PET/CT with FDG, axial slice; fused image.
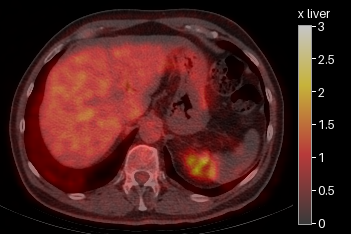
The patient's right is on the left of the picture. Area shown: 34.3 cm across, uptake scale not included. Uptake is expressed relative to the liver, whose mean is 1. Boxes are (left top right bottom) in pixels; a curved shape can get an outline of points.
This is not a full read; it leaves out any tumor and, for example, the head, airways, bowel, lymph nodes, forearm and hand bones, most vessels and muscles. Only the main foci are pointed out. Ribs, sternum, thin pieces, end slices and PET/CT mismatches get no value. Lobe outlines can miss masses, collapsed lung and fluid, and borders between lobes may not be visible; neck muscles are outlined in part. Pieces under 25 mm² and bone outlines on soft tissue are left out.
Level of the lung bases and upper abdomen.
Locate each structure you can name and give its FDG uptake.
Liver, (40 34 196 164), here 1.1 times the whole liver's mean. Left lower lobe: outline 165,150 174,173 192,187 214,189 241,179 217,195 206,195 191,190 171,177 166,170 and (250 61 259 74) and (265 101 268 117). Right lower lobe, outline 58,54 45,75 36,109 37,131 50,158 65,169 94,168 112,156 133,132 130,145 113,177 100,186 76,192 65,191 47,181 34,167 25,147 25,110 29,97 43,66, mean uptake 0.6 times the liver's. Left upper lobe: (220 42 247 59). Spleen at (210 129 259 182) and (198 152 209 161). Stomach, (166 48 209 133), mean uptake 0.6 times the liver's. The aorta is at (138 119 160 142), mean uptake 0.9 times the liver's. Inferior vena cava: (123 111 136 122). Portal and splenic vein: (119 70 126 86). The left deep back muscles are at (147 190 199 212), mean uptake 0.3 times the liver's. Right deep back muscles (87 189 136 212): mean uptake 0.3 times the liver's. The vertebrae (parts of two levels) are at (123 145 159 196) and (139 200 145 210), mean uptake 0.8 times the liver's. The right ribs are at (45 50 56 62) and (27 83 32 96) and (20 119 23 132) and (28 162 38 176) and (68 194 84 199). The left ribs are at (244 51 258 65) and (265 88 271 101) and (267 125 272 140) and (240 169 256 185) and (159 172 171 188) and (190 195 207 201).